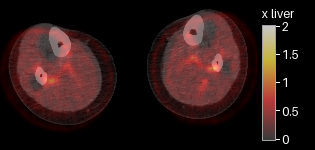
FDG PET/CT, transverse slice; PET fused with CT.
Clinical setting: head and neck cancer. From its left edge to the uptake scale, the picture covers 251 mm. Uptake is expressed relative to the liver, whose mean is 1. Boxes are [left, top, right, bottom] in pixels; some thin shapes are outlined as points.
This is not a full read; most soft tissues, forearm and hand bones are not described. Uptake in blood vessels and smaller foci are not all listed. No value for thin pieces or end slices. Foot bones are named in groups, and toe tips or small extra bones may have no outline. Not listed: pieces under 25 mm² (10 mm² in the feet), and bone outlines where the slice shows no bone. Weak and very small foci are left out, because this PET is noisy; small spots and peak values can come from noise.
Lower legs.
Left fibula: [212, 54, 222, 71]. Right fibula: [35, 67, 46, 84]. Left tibia [183, 14, 203, 46]: mean uptake 0.3 times the liver's. Right tibia [48, 27, 70, 58]: mean uptake 0.3 times the liver's.